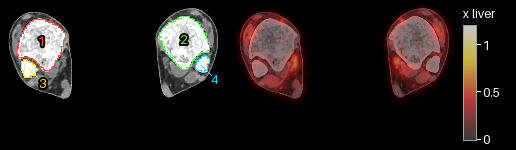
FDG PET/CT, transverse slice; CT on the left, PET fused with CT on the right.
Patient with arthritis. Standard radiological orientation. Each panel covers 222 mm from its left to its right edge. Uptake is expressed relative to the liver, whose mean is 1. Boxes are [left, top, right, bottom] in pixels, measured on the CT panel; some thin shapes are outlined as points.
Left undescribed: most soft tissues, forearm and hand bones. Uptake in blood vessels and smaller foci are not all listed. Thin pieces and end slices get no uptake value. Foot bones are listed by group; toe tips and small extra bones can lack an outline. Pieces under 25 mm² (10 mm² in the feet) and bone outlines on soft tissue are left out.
Lower legs.
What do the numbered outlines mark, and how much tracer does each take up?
1: right tibia, about 0.1 x liver
2: left tibia, about 0.1 x liver
3: right fibula
4: left fibula